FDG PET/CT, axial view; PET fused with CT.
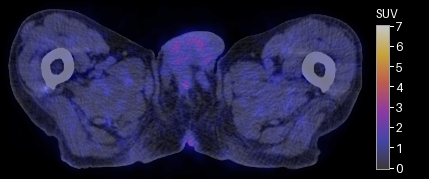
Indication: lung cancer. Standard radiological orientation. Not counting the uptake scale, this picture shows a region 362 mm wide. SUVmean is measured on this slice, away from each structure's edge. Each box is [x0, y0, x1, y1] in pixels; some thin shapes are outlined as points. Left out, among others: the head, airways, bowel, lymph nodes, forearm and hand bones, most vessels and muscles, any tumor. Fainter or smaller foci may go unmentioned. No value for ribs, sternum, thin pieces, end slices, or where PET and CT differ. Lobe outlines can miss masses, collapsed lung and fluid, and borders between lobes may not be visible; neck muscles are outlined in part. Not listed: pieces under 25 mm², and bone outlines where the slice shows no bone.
Level of the upper thighs, below the pelvic bones.
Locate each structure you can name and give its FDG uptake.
| Structure | Location | Uptake |
|---|---|---|
| left gluteus maximus | [291, 101, 325, 143] | mean SUV 0.8 |
| right gluteus maximus | outline 57,101 65,102 71,108 92,144 110,149 98,152 93,146 81,147 72,143 51,113 51,105 | mean SUV 0.8 |
| left femur | [302, 51, 335, 91] | mean SUV 0.5 |
| right femur | [41, 47, 73, 88] | mean SUV 0.6 |